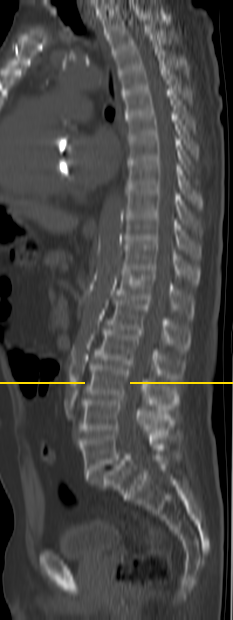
Sagittal CT along the spine; the yellow line, broken over the vertebra, marks the level of the next picture.
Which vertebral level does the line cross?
The line runs through the body of L3.
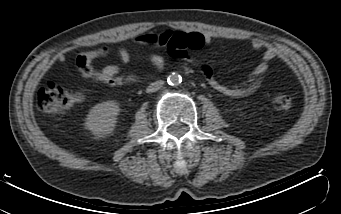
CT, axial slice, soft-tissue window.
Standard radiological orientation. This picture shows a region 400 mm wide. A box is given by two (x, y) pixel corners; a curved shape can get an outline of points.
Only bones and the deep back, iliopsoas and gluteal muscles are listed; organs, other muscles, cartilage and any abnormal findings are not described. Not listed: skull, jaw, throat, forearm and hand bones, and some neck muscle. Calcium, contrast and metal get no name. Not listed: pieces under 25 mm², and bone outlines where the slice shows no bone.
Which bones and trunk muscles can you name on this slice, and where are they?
Anatomy:
- L3 vertebra: outline (166, 94) (181, 94) (190, 98) (194, 104) (199, 130) (220, 140) (204, 138) (193, 141) (185, 137) (178, 149) (172, 138) (165, 141) (164, 147) (157, 141) (140, 142) (140, 139) (158, 129) (157, 106)
- Left deep back muscles: (186, 142)-(239, 183)
- Right deep back muscles: (122, 146)-(174, 185)
- Left psoas: (200, 97)-(222, 130)
- Right psoas: (131, 106)-(150, 135)